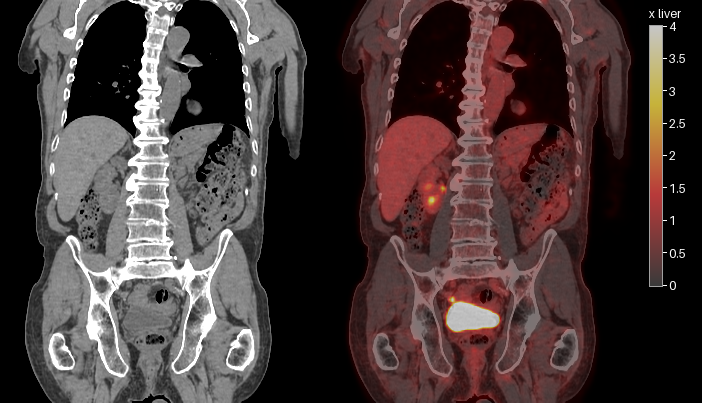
[18F]FDG PET/CT, coronal slice; CT on the left, PET fused with CT on the right.
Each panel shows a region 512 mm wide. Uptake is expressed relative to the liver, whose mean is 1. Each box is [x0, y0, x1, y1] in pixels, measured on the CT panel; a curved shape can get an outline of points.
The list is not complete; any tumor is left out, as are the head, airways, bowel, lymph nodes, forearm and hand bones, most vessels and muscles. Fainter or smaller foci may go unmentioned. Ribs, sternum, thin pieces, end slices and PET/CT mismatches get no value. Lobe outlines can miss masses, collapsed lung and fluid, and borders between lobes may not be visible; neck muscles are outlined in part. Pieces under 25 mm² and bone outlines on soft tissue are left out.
The plane lies in the back part of the trunk.
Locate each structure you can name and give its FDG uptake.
On this slice:
- Right adrenal gland: [122, 141, 130, 151]
- Urinary bladder: [123, 306, 151, 332] and [157, 318, 171, 326]; peak over 4 x liver, where the scale ends
- Right kidney: [94, 158, 125, 213]; mean uptake 1.4 times the liver's
- Liver: [53, 117, 126, 222]; here 1.0 times the whole liver's mean
- Left lower lobe: [170, 103, 247, 135] and [189, 85, 198, 99]; mean uptake 0.3 times the liver's
- Right lower lobe: [65, 38, 144, 135]; mean uptake 0.2 times the liver's
- Left upper lobe: [175, 1, 244, 113]; mean uptake 0.2 times the liver's
- Right upper lobe: [78, 3, 145, 61]; mean uptake 0.1 times the liver's
- Stomach: [171, 127, 217, 156]; mean uptake 0.9 times the liver's
- Myocardium: [197, 107, 200, 110]
- Aorta: [158, 73, 179, 128] and [167, 28, 188, 59]; mean uptake 0.9 times the liver's
- Pulmonary artery: [182, 56, 198, 65]; mean uptake 0.8 times the liver's
- Left gluteus maximus: [212, 378, 233, 402]; mean uptake 0.3 times the liver's
- Right gluteus maximus: [65, 377, 92, 402] and [45, 305, 51, 317]; mean uptake 0.3 times the liver's
- Left gluteus medius: [218, 237, 251, 324]; mean uptake 0.2 times the liver's
- Right gluteus medius: [46, 243, 79, 333]; mean uptake 0.3 times the liver's
- Left gluteus minimus: outline 216,271 219,271 216,280 217,294 227,315 228,324 224,323 216,313 214,302 210,296 210,280; mean uptake 0.3 times the liver's
- Right gluteus minimus: [73, 280, 90, 330]
- Left psoas: [169, 185, 191, 257]; mean uptake 0.2 times the liver's
- Left iliopsoas: [192, 240, 217, 267]; mean uptake 0.2 times the liver's
- Right iliopsoas: outline 122,188 126,196 124,201 126,205 124,250 109,266 100,270 93,269 86,263 84,254 86,252 102,255 107,253 105,240 108,236 110,223; mean uptake 0.2 times the liver's
- Left ilium, acetabulum and ischium: outline 226,229 233,233 229,237 227,247 209,280 209,296 214,308 215,320 200,341 201,348 194,364 186,371 175,373 171,368 171,363 181,349 183,327 185,326 190,304 190,295 186,289 189,273 188,264 195,271 203,270 213,264 218,253 220,234; mean uptake 0.3 times the liver's
- Right ilium, acetabulum and ischium: outline 69,234 72,234 78,240 80,255 86,267 96,273 106,271 109,268 111,280 115,287 109,296 109,313 115,325 120,357 128,368 126,374 122,377 107,370 98,351 98,341 90,338 86,327 91,304 90,281 75,260 70,245 66,242 66,237; mean uptake 0.3 times the liver's
- Sacrum: [112, 261, 188, 286]; mean uptake 0.4 times the liver's
- Left femur: [227, 328, 253, 370]; mean uptake 0.1 times the liver's
- Right femur: [49, 333, 73, 370]; mean uptake 0.1 times the liver's
- Left scapula: outline 234,0 246,0 244,6 249,19 248,30 257,37 257,41 254,43 247,43 246,15 240,4; mean uptake 0.4 times the liver's
- Right scapula: outline 80,0 86,0 80,7 76,16 74,37 73,39 68,39 64,36 64,32 66,29 71,28 74,25 75,13; mean uptake 0.3 times the liver's
- Vertebrae (parts of 15 levels): [144, 0, 160, 9] and [165, 3, 175, 9] and [149, 9, 168, 33] and [145, 31, 165, 46] and [145, 45, 160, 59] and [145, 60, 155, 75] and [143, 75, 157, 88] and [140, 91, 158, 105] and [141, 106, 158, 121] and [144, 123, 158, 138] and [140, 142, 165, 159] and [139, 163, 166, 179] and [132, 183, 164, 200] and [129, 201, 168, 222] and [129, 221, 166, 241] and [127, 243, 169, 260]; mean uptake 0.5 times the liver's
- Right ribs: [129, 0, 141, 3] and [145, 12, 150, 20] and [86, 15, 97, 28] and [75, 40, 82, 49] and [70, 59, 77, 68] and [67, 73, 73, 83] and [64, 89, 69, 99] and [62, 110, 65, 125] and [51, 135, 58, 151] and [50, 163, 53, 175] and [55, 193, 57, 197]
- Left ribs: [175, 4, 181, 9] and [171, 18, 174, 24] and [230, 21, 237, 33] and [239, 42, 244, 55] and [241, 66, 247, 75] and [244, 82, 249, 93] and [246, 98, 250, 109] and [246, 117, 251, 129] and [253, 141, 257, 153] and [251, 166, 256, 175]
Increased uptake in or close to the urinary bladder lies at [121, 296, 175, 332]; peak over 4 x liver, where the scale ends. On PET there is increased uptake at [104, 196, 110, 204] and [117, 186, 120, 190], in or next to the right kidney (brightest of these: peak uptake 3.5 times the liver's mean). The bladder's uptake reaches beyond its CT outline.